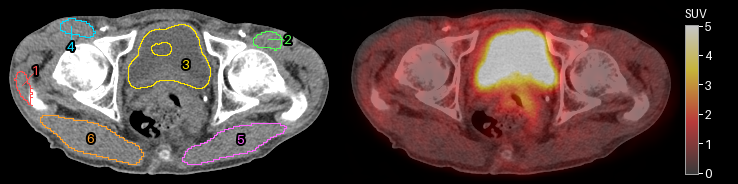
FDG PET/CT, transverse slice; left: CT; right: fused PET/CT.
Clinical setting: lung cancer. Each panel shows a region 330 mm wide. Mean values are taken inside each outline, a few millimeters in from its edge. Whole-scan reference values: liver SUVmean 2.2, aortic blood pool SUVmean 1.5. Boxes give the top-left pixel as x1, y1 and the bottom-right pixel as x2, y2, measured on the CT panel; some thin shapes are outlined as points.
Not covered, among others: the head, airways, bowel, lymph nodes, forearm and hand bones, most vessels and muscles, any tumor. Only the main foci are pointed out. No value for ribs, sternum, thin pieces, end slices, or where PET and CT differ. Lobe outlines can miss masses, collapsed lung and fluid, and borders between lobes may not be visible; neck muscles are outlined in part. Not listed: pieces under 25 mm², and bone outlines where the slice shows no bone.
Pelvis.
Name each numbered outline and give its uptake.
1: right gluteus medius
2: left iliopsoas muscle, mean SUV 0.9
3: bladder, peak above the display maximum of SUV 5
4: right iliopsoas muscle, mean SUV 0.8
5: left gluteus maximus, mean SUV 0.7
6: right gluteus maximus, mean SUV 0.7
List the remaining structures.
Left femoral artery: x1=239 y1=26 x2=249 y2=36
Right femoral artery: x1=97 y1=21 x2=107 y2=30
Left external iliac or femoral vein: x1=230 y1=31 x2=238 y2=37
Right external iliac or femoral vein: x1=108 y1=26 x2=115 y2=34
Left pelvic bone around the acetabulum: x1=204 y1=32 x2=256 y2=125; mean SUV 1.0
Right pelvic bone around the acetabulum: outline 133,31 136,31 136,36 132,48 119,60 115,91 118,119 113,119 83,104 74,95 102,81 104,83 110,76 111,63 93,47 94,41; mean SUV 0.9
Coccyx or lowest sacrum: x1=160 y1=151 x2=169 y2=159
Left femur: x1=228 y1=48 x2=307 y2=121; mean SUV 0.6
Right femur: x1=51 y1=43 x2=107 y2=92 and x1=28 y1=87 x2=49 y2=111; mean SUV 0.7